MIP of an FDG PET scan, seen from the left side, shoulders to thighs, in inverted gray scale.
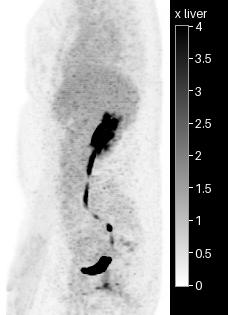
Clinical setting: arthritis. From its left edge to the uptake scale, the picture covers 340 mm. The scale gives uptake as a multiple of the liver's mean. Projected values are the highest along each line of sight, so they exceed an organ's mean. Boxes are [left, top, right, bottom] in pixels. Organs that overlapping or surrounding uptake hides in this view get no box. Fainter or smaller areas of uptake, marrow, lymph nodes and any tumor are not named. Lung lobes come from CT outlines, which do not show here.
Visible uptake, head to foot:
- Urinary bladder: [76, 255, 111, 279]; peak over 4 x liver, where the scale ends
- Kidney region: [84, 101, 129, 163]; peak over 4 x liver, where the scale ends
Further areas of uptake project over the abdomen or pelvis at [82, 182, 89, 208], [94, 279, 111, 291], [105, 222, 112, 232] and [107, 256, 112, 261]; highest among them: peak over 4 x liver, where the scale ends.